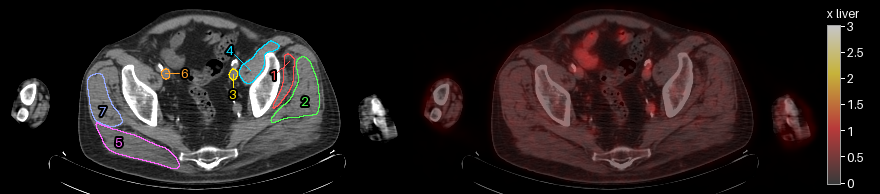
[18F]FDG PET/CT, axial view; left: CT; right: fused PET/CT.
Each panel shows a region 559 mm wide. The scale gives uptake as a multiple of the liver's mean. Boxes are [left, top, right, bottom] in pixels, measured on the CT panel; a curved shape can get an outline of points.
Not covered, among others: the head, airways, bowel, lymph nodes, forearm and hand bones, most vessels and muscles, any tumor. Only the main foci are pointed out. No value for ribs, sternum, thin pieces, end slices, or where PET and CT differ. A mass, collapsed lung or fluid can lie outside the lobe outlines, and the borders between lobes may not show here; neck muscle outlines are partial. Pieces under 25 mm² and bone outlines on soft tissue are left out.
The slice passes through the pelvis.
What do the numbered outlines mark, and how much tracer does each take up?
1: left gluteus minimus, about 0.3 x liver
2: left gluteus medius, about 0.3 x liver
3: left external iliac vein
4: left iliopsoas muscle, about 0.2 x liver
5: right gluteus maximus, about 0.3 x liver
6: right external iliac vein
7: right gluteus medius, about 0.3 x liver
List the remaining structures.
Left external iliac artery: [231, 60, 238, 68]
Right external iliac artery: [156, 64, 161, 71]
Left gluteus maximus: [244, 115, 319, 158]; about 0.2 x liver
Right gluteus minimus: outline 111,67 115,70 120,94 133,115 124,112 111,95 106,75; about 0.3 x liver
Right iliopsoas muscle: outline 119,54 130,56 153,70 158,75 158,85 155,88 147,86 131,65 121,63 117,59; about 0.3 x liver
Left iliac bone: [250, 53, 279, 116]; about 0.3 x liver
Right iliac bone: [122, 65, 156, 125]; about 0.3 x liver
Sacrum: [179, 147, 237, 169]; about 0.2 x liver